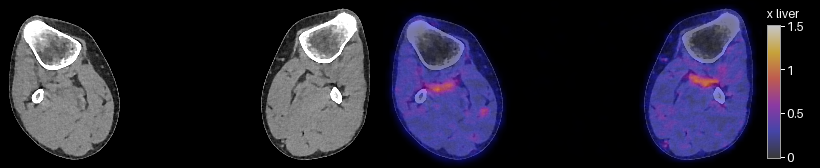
PET/CT with FDG, axial view; CT on the left, PET fused with CT on the right.
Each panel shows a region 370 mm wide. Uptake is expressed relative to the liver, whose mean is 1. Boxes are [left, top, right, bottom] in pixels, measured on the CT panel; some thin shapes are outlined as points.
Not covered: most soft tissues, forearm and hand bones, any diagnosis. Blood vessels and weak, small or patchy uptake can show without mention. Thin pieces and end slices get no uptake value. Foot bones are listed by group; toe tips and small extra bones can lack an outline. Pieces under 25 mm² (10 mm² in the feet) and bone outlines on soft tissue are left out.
The slice passes through the lower legs.
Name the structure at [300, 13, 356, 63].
Left tibia, mean uptake 0.1 times the liver's.
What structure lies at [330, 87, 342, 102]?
Left fibula.
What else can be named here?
Right fibula: [32, 90, 44, 102]
Right tibia: [23, 19, 81, 70]; mean uptake 0.1 times the liver's